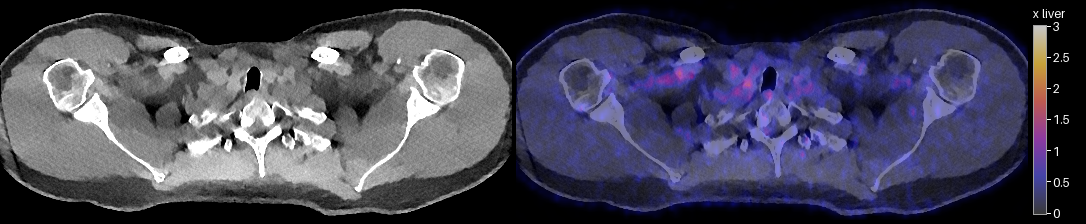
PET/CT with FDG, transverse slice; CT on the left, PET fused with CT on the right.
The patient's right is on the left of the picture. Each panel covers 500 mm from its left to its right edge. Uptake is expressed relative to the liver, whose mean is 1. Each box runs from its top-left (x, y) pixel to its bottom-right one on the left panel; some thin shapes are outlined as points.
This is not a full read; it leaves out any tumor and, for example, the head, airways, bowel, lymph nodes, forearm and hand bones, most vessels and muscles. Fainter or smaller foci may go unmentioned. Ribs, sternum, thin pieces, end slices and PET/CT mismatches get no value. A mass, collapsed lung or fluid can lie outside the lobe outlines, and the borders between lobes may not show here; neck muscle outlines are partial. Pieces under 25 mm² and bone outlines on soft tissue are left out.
The slice passes through the thoracic inlet.
The left thyroid lobe is at (255, 60) to (277, 82). Right thyroid lobe: (230, 60) to (254, 84). Left deep back muscles (266, 143) to (297, 175): mean uptake 0.4 times the liver's. The right deep back muscles are at (221, 143) to (254, 175), mean uptake 0.4 times the liver's. Left clavicle, (310, 46) to (338, 62), mean uptake 0.3 times the liver's. Right clavicle (166, 46) to (189, 62): mean uptake 0.2 times the liver's. The left humerus is at (414, 49) to (464, 105), mean uptake 0.2 times the liver's. Right humerus (43, 58) to (92, 111): mean uptake 0.2 times the liver's. Left scapula, outline (414, 86) (440, 108) (432, 116) (419, 120) (410, 129) (400, 150) (371, 171) (363, 188) (356, 190) (362, 177) (401, 145) (407, 133) (407, 105), mean uptake 0.4 times the liver's. The right scapula is at outline (92, 94) (99, 95) (105, 106) (106, 124) (114, 139) (133, 157) (162, 174) (160, 182) (156, 182) (145, 165) (124, 153) (99, 128) (73, 116) (72, 112), mean uptake 0.3 times the liver's. Vertebrae (parts of two levels) (241, 100) to (274, 127) and (270, 128) to (280, 133) and (235, 129) to (246, 134) and outline (269, 132) (278, 134) (264, 148) (261, 161) (263, 176) (261, 176) (255, 149) (236, 135) (249, 135) (253, 140) (261, 140) and (281, 134) to (294, 148) and (224, 140) to (234, 151): mean uptake 0.5 times the liver's. The right ribs are at (226, 111) to (240, 119) and (189, 112) to (213, 125) and (188, 137) to (220, 152). Left ribs at (271, 103) to (287, 114) and (301, 109) to (325, 123) and (293, 129) to (330, 149).